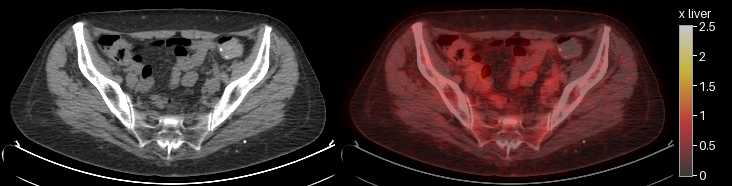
[18F]FDG PET/CT, transverse slice; CT on the left, PET fused with CT on the right.
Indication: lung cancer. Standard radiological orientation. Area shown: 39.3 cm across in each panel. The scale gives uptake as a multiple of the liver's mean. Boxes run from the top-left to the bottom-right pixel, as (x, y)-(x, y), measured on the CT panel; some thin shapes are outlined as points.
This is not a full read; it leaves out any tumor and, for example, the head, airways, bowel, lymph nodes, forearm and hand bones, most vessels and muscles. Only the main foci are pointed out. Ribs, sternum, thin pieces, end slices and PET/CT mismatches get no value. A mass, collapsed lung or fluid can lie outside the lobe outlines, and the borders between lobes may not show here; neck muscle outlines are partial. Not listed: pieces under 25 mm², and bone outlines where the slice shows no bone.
The slice passes through the pelvis.
Anatomy and uptake:
- Left iliac artery: (214, 72)-(221, 78)
- Left iliac vein: (206, 78)-(219, 90)
- Right iliac vein: (126, 73)-(136, 85)
- Left deep back muscles: (177, 147)-(192, 158)
- Right deep back muscles: (145, 144)-(164, 156)
- Left gluteus maximus: outline (276, 103) (283, 108) (278, 122) (215, 151) (204, 151) (204, 145) (209, 140) (243, 116); mean uptake 0.3 times the liver's
- Right gluteus maximus: outline (59, 99) (75, 101) (125, 131) (133, 140) (136, 151) (131, 152) (110, 141) (92, 136) (66, 121) (56, 111) (55, 104); mean uptake 0.4 times the liver's
- Left gluteus medius: outline (283, 45) (291, 50) (296, 67) (296, 77) (290, 92) (281, 98) (241, 111) (243, 105) (281, 69); mean uptake 0.3 times the liver's
- Right gluteus medius: outline (56, 45) (62, 47) (62, 67) (65, 72) (103, 103) (105, 110) (97, 109) (76, 98) (58, 95) (51, 90) (47, 61); mean uptake 0.4 times the liver's
- Left gluteus minimus: outline (272, 38) (277, 38) (282, 43) (278, 68) (263, 86) (251, 92) (269, 66) (269, 45); mean uptake 0.3 times the liver's
- Right gluteus minimus: outline (69, 36) (73, 39) (77, 65) (96, 90) (95, 93) (75, 78) (68, 69) (66, 40); mean uptake 0.4 times the liver's
- Left iliopsoas: outline (257, 38) (261, 44) (251, 67) (238, 79) (229, 80) (231, 66) (251, 53); mean uptake 0.3 times the liver's
- Right iliopsoas: outline (89, 44) (112, 68) (118, 80) (110, 79) (96, 69) (89, 55); mean uptake 0.4 times the liver's
- Left ilium: outline (265, 27) (270, 28) (266, 72) (246, 92) (237, 106) (212, 128) (212, 114) (226, 87) (245, 75) (257, 60); mean uptake 0.5 times the liver's
- Right ilium: outline (76, 23) (82, 24) (82, 38) (92, 65) (100, 74) (118, 85) (124, 95) (130, 114) (128, 126) (110, 109) (99, 90) (82, 73) (73, 30); mean uptake 0.6 times the liver's
- Sacrum: outline (127, 99) (147, 126) (156, 126) (159, 117) (179, 117) (182, 119) (182, 126) (190, 129) (200, 122) (201, 117) (210, 114) (210, 129) (198, 149) (183, 141) (168, 154) (167, 147) (159, 145) (153, 136) (141, 146) (131, 128) (132, 114); mean uptake 0.5 times the liver's